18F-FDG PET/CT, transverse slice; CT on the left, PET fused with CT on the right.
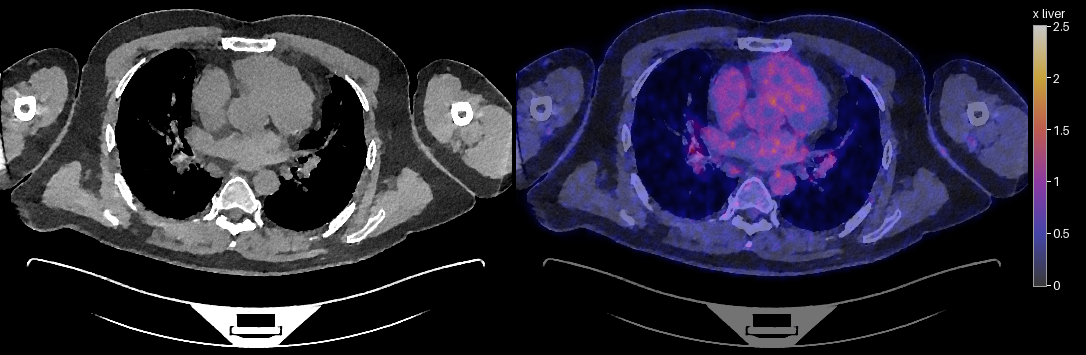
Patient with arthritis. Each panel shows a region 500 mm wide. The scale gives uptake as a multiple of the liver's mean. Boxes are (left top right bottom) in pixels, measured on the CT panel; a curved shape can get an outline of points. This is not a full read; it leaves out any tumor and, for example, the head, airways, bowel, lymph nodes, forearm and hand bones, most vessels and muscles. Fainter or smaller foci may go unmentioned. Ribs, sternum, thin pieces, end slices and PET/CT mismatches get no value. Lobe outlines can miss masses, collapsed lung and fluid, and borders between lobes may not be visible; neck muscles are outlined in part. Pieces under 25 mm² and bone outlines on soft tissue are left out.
The slice passes through the chest.
Lower lobe of the left lung, (264 168 354 229), about 0.2 x liver. Lower lobe of the right lung, (117 142 220 218), about 0.3 x liver. The middle lobe of the right lung is at (115 48 194 155), about 0.2 x liver. Upper lobe of the left lung, (301 78 367 189), about 0.3 x liver. Heart muscle (268 82 316 136): about 0.8 x liver. Left atrium, (218 132 277 162), about 0.9 x liver. Right atrium, (194 74 230 124), about 0.9 x liver. The right ventricle is at (234 57 299 102), about 0.9 x liver. The aorta is at (227 98 258 129) and (253 170 280 195), about 0.8 x liver. The pulmonary artery is at (304 166 311 173). The left paraspinal muscles are at (238 233 282 255), about 0.3 x liver. Right paraspinal muscles, (184 225 228 248), about 0.4 x liver. The left humerus is at (451 101 473 124), about 0.2 x liver. Right humerus, (14 96 36 120), about 0.3 x liver. Left scapula at outline 381,211 383,211 383,218 374,229 357,241 348,241 351,234 361,230 368,220 377,216. Sternum: (229 37 265 52). Vertebrae (parts of two levels) (216 177 257 212) and (216 217 254 236) and (242 219 251 223): about 0.5 x liver. Right ribs: (115 59 143 98) and (106 125 114 151) and (115 174 136 210) and (192 200 218 222). The left ribs are at (346 77 368 110) and (366 140 374 168) and outline 352,203 354,205 353,210 347,219 330,235 323,236 332,220 336,219 and (254 208 267 228) and (308 236 317 240).